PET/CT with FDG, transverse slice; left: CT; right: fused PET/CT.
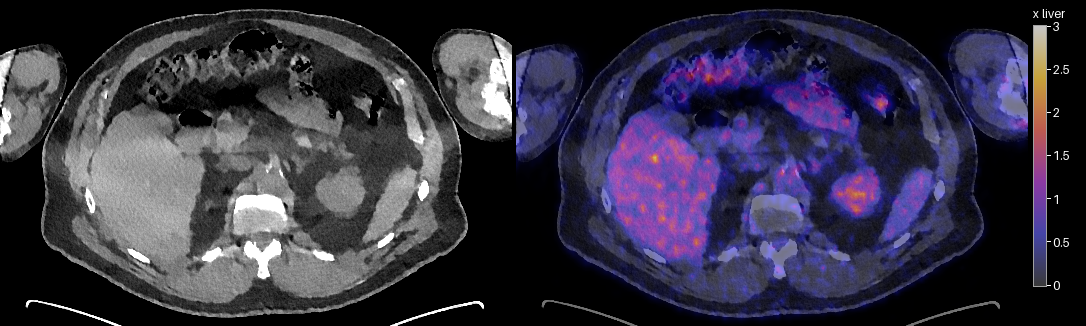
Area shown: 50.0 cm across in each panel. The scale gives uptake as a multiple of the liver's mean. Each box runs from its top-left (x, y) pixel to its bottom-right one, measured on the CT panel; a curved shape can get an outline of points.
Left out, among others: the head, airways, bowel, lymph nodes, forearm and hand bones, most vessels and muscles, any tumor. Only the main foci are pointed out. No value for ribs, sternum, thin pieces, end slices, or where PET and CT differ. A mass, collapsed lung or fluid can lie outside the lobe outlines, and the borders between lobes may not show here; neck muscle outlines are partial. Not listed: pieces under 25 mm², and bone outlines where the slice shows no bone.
Abdominal level.
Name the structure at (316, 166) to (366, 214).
Left kidney, about 1.3 x liver.
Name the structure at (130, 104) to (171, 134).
Gallbladder, about 0.5 x liver.
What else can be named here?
Spleen: (365, 170) to (415, 240); about 0.8 x liver
Right paraspinal muscles: (172, 256) to (254, 298); about 0.2 x liver
Pancreas: (215, 112) to (240, 148) and (298, 137) to (307, 145) and (319, 141) to (327, 149); about 0.7 x liver
Liver: (92, 112) to (203, 258); here 1.1 times the whole liver's mean
Vertebrae (parts of two levels): (235, 195) to (282, 210) and (271, 241) to (279, 252) and (244, 242) to (251, 252) and (248, 245) to (276, 278)
Aorta: (256, 167) to (284, 192); about 0.8 x liver
Left adrenal: (292, 155) to (309, 171)
Left humerus: (485, 92) to (510, 120)
Right humerus: (0, 118) to (9, 140)
Left paraspinal muscles: (271, 250) to (356, 294); about 0.3 x liver
Right ribs: (86, 190) to (94, 214) and (201, 248) to (221, 260) and (129, 250) to (150, 263)
Right adrenal: (218, 164) to (226, 171)
Portal or splenic vein: (236, 127) to (246, 140)
IVC: (224, 155) to (249, 169); about 0.6 x liver
Left ribs: (412, 133) to (424, 143) and (418, 181) to (428, 200) and (377, 235) to (393, 247) and (311, 250) to (333, 260)